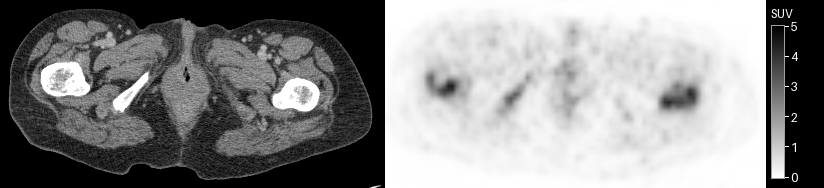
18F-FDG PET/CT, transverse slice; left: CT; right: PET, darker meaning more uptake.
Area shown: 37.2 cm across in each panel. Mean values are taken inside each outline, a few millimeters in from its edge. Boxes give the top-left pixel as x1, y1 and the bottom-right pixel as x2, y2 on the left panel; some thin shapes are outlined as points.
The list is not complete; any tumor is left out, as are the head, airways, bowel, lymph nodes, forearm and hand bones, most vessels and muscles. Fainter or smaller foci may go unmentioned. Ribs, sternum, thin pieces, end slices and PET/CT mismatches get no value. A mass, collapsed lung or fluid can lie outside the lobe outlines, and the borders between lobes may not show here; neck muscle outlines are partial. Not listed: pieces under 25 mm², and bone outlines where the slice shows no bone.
The slice passes through the pelvis.
[{"structure": "left gluteus maximus", "location": "x1=219 y1=118 x2=325 y2=156", "uptake": "SUVmean 0.6"}, {"structure": "right gluteus maximus", "location": "x1=55 y1=109 x2=150 y2=146", "uptake": "SUVmean 0.5"}, {"structure": "right iliopsoas", "location": "x1=77 y1=52 x2=87 y2=63"}, {"structure": "right inferior pubic (ischiopubic) ramus and ischium", "location": "outline 146,72 148,78 131,102 122,111 115,111 112,107 114,98"}, {"structure": "left femur", "location": "x1=273 y1=78 x2=319 y2=110", "uptake": "SUVmean 2.9"}, {"structure": "right femur", "location": "x1=41 y1=62 x2=89 y2=96", "uptake": "SUVmean 2.0"}]